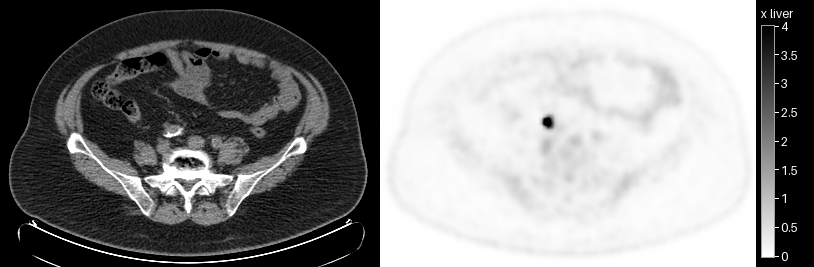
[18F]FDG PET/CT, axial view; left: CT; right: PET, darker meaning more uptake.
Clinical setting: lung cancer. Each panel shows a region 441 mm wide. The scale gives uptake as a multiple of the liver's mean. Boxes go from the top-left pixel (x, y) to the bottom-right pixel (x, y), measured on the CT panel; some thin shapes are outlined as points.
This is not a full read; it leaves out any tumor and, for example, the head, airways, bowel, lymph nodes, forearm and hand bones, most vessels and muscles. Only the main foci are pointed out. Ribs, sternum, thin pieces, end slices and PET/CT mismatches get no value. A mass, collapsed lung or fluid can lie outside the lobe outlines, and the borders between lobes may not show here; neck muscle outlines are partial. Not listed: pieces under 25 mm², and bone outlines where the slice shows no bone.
Pelvis.
| Structure | Location | Uptake |
|---|---|---|
| left iliac artery | (211, 137) to (221, 148) | - |
| right iliac artery | (164, 125) to (181, 136) | - |
| left iliac vein | (188, 136) to (203, 148) | - |
| right common iliac vein | (157, 141) to (168, 153) | - |
| left paraspinal muscles | (193, 199) to (223, 223) | about 0.3 x liver |
| right paraspinal muscles | (153, 197) to (183, 222) | about 0.3 x liver |
| left gluteus medius | outline (293, 156) (298, 156) (301, 161) (287, 178) (268, 190) (253, 192) (259, 182) | about 0.2 x liver |
| right gluteus medius | outline (74, 156) (93, 162) (121, 186) (125, 195) (106, 189) (86, 177) (74, 166) | about 0.2 x liver |
| left psoas muscle | (217, 139) to (245, 163) | about 0.2 x liver |
| left iliacus muscle | (242, 157) to (273, 172) | - |
| right psoas muscle | (135, 143) to (155, 164) | about 0.2 x liver |
| right iliacus muscle | outline (94, 149) (111, 159) (128, 164) (133, 172) (126, 173) (106, 165) | - |
| left iliac bone | outline (298, 138) (304, 140) (305, 150) (286, 159) (260, 178) (234, 212) (229, 214) (227, 202) (239, 175) (250, 175) (270, 168) | about 0.6 x liver |
| right iliac bone | outline (74, 133) (110, 169) (139, 179) (140, 185) (152, 201) (148, 215) (143, 213) (120, 182) (94, 159) (83, 153) (70, 151) (67, 144) | about 0.6 x liver |
| sacrum | outline (167, 167) (195, 171) (206, 169) (212, 174) (232, 178) (227, 184) (217, 185) (213, 190) (198, 187) (189, 199) (188, 207) (184, 195) (177, 188) (161, 190) (145, 180) (150, 176) (161, 175) | about 0.5 x liver |
| vertebra | (172, 150) to (207, 162) and (199, 190) to (207, 194) | - |
There is also increased uptake at (162, 116) to (173, 128) (peak above the display maximum of 4 x liver).